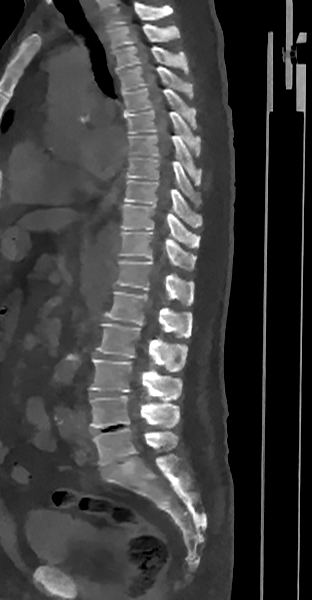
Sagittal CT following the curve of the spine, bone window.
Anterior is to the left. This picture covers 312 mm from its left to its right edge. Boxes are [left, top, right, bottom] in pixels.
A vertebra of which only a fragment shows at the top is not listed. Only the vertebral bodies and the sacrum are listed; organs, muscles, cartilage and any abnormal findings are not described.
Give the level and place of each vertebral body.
Vertebral levels from the top down:
T1: [103, 9, 123, 25]
T2: [109, 27, 130, 45]
T3: [116, 46, 135, 65]
T4: [119, 70, 141, 88]
T5: [123, 88, 148, 111]
T6: [128, 112, 154, 133]
T7: [129, 136, 157, 155]
T8: [128, 158, 158, 179]
T9: [126, 180, 155, 203]
T10: [122, 204, 153, 229]
T11: [122, 232, 151, 257]
T12: [119, 262, 149, 287]
L1: [111, 294, 144, 323]
L2: [100, 324, 138, 357]
L3: [94, 360, 132, 390]
L4: [92, 396, 128, 427]
L5: [96, 429, 135, 463]
Sacrum and coccyx: [103, 456, 207, 577]